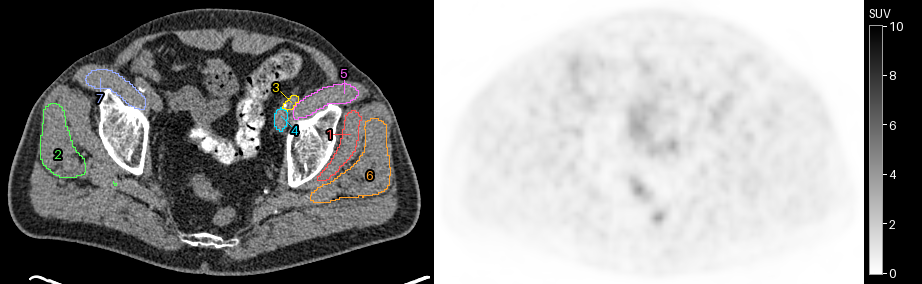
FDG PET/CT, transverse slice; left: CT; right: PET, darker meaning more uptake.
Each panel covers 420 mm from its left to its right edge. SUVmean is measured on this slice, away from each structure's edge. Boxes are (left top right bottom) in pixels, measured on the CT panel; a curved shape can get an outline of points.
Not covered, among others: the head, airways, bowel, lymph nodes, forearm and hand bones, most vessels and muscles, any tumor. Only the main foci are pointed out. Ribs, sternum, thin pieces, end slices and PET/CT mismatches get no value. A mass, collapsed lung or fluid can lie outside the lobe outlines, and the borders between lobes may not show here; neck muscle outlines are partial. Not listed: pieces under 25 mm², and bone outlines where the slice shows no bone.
Pelvis.
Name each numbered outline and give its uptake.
1: left gluteus minimus, SUVmean 0.8
2: right gluteus medius, SUVmean 0.9
3: left external iliac or femoral artery
4: left external iliac vein
5: left iliopsoas, SUVmean 0.7
6: left gluteus medius, SUVmean 0.8
7: right iliopsoas, SUVmean 0.9
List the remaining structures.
Right external iliac or femoral artery: (136 78 149 91)
Right external iliac or femoral vein: (146 89 161 111)
Left gluteus maximus: (240 196 393 254); SUVmean 0.7
Right gluteus maximus: (31 167 176 248); SUVmean 0.7
Right gluteus minimus: outline 74,96 81,96 84,100 93,134 113,163 97,159 76,139 70,123 70,104; SUVmean 0.8
Left ilium and acetabulum: (287 104 341 186); SUVmean 1.0
Right ilium and acetabulum: (99 89 149 174); SUVmean 1.1
Sacrum: (180 233 238 246); SUVmean 0.6